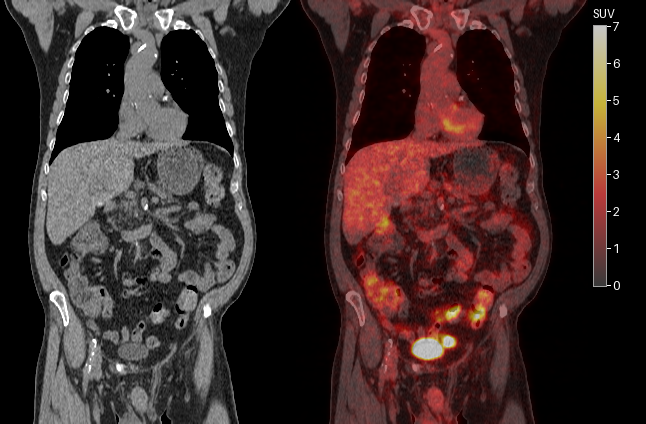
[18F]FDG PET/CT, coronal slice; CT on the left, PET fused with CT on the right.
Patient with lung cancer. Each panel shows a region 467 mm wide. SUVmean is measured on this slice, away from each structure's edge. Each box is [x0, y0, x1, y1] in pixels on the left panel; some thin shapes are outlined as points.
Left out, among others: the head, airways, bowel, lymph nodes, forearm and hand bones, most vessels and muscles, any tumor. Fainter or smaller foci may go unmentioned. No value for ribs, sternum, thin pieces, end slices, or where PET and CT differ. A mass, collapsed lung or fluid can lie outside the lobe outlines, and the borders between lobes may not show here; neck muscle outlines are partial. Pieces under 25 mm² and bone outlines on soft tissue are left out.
The plane lies in the middle of the trunk.
On this slice:
- Urinary bladder: [118, 343, 147, 359]; peak over SUV 7, where the scale ends
- Liver: [45, 139, 168, 245]; SUVmean about 2.4
- Left lower lobe: outline 207,131 226,131 232,146 232,155 226,147 219,143 210,142 209,140 186,140 182,138 184,135 185,137 195,137; SUVmean about 0.2
- Right lower lobe: [50, 120, 115, 162]; SUVmean about 0.4
- Right middle lobe: [62, 88, 122, 123]; SUVmean about 0.4
- Left upper lobe: [161, 30, 226, 136]; SUVmean about 0.4
- Right upper lobe: [69, 28, 128, 91]; SUVmean about 0.4
- Pancreas: [119, 201, 138, 217] and [155, 182, 174, 203]; SUVmean about 1.4
- Stomach: [156, 143, 202, 194]; SUVmean about 0.8
- Myocardium: outline 165,105 176,105 188,114 189,123 186,132 181,138 172,142 153,140 146,132 146,122 153,133 162,137 176,135 182,128 182,116 176,112 161,110 161,107; SUVmean about 1.5
- Right atrium: [116, 96, 144, 136]; SUVmean about 1.6
- Left ventricle: [146, 109, 181, 136]; SUVmean about 2.7
- Aorta: [124, 47, 155, 112]; SUVmean about 1.6
- Right external iliac or femoral artery: [83, 338, 95, 376]
- Right external iliac or femoral vein: [91, 345, 101, 374]; SUVmean about 1.6
- Inferior vena cava: [116, 128, 129, 142]
- Portal and splenic vein: [125, 191, 134, 198] and [151, 197, 158, 202]
- Pulmonary artery: [146, 73, 164, 95]; SUVmean about 1.7
- Right gluteus minimus: [55, 311, 59, 322]
- Left iliopsoas: [198, 328, 201, 335]
- Right iliopsoas: [64, 315, 86, 367]; SUVmean about 0.8
- Left ilium: [204, 304, 209, 316]
- Right ilium: [50, 291, 68, 325]; SUVmean about 1.1
- Right pubic bone near the pubic tubercle: [116, 364, 122, 370]
- Left clavicle: [155, 9, 172, 29]; SUVmean about 1.5
- Right clavicle: [115, 6, 135, 29]; SUVmean about 1.4
- Right ribs: [101, 21, 115, 27] and [85, 26, 93, 35] and [73, 41, 79, 50] and [68, 58, 73, 67] and [65, 73, 70, 83] and [63, 90, 68, 102] and [57, 111, 63, 125] and [49, 139, 54, 149] and [45, 165, 47, 173] and [41, 189, 44, 198]
- Left ribs: [174, 21, 189, 29] and [196, 30, 202, 38] and [208, 49, 214, 57] and [215, 64, 221, 72] and [218, 81, 222, 91] and [219, 99, 223, 112] and [226, 124, 231, 136] and [233, 154, 237, 166] and [234, 182, 237, 190]
On PET there is increased uptake at [115, 336, 159, 359], in or next to the urinary bladder (peak over SUV 7, where the scale ends).
There is also increased uptake at [174, 306, 188, 320] and [149, 306, 162, 320] (brightest of these: peak over SUV 7, where the scale ends), outside the named organs. Uptake is also increased at [84, 218, 91, 226] (peak SUV 5.0 in this picture).